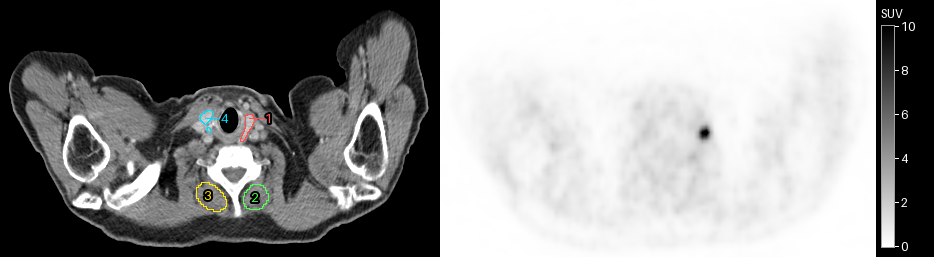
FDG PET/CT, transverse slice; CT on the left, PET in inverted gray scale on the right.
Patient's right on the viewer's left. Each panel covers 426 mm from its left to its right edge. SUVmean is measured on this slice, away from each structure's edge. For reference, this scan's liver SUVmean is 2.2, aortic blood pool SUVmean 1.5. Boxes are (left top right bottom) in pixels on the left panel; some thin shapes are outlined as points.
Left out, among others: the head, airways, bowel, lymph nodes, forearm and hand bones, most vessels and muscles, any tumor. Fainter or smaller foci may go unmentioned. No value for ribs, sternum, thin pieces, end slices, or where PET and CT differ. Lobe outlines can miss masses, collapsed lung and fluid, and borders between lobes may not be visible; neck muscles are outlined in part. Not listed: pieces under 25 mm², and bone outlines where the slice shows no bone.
The slice passes through the lower neck.
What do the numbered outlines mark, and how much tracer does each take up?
1: left lobe of the thyroid
2: left paraspinal muscles (part), mean SUV 1.3
3: right paraspinal muscles (part), mean SUV 1.1
4: right lobe of the thyroid
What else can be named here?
Left clavicle: (329 187 353 207)
Right clavicle: (104 162 159 208); mean SUV 0.9
Left humerus: (344 102 388 181); mean SUV 0.4
Right humerus: (63 115 110 181); mean SUV 0.5
Left scapula: (353 180 379 200); mean SUV 0.5
Right scapula: (75 193 101 209) and (128 162 134 175); mean SUV 0.4
Cervical vertebra: outline 227,148 248,148 253,162 269,161 261,164 259,174 246,181 237,193 239,215 235,214 235,204 229,192 219,181 213,180 206,166 196,163 202,159 214,165 220,150; mean SUV 1.4
A focus of increased uptake lies in the lower neck, left of the midline, in front of the spine, at (258 125 271 141); peak above the display maximum of SUV 10.